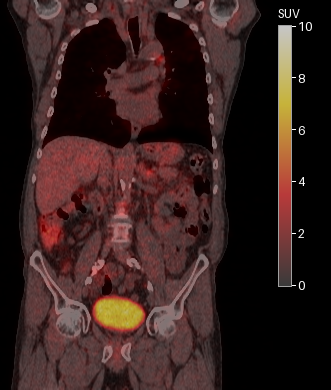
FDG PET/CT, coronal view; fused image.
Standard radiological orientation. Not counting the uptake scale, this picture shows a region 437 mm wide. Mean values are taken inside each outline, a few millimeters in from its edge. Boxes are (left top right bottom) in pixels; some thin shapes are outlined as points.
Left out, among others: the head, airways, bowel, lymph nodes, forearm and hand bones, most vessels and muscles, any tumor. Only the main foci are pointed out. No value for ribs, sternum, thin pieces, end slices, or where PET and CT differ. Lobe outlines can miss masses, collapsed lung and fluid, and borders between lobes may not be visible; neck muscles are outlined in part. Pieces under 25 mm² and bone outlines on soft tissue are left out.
The plane lies in the middle of the trunk.
Left adrenal at (139 161 155 181). Bladder, (92 298 143 331), SUV up to 8.0 here. Liver (35 137 106 213): mean SUV 1.9. Lower lobe of the left lung (138 96 211 149): mean SUV 0.2. Lower lobe of the right lung, (43 94 128 145), mean SUV 0.3. Middle lobe of the right lung (57 84 109 106): mean SUV 0.5. The upper lobe of the left lung is at (155 15 205 117), mean SUV 0.4. Upper lobe of the right lung, (58 19 125 89), mean SUV 0.4. Pancreas (156 167 177 179): mean SUV 1.7. Stomach with its contents (140 142 184 164): mean SUV 1.8. Left lobe of the thyroid: (139 11 140 23). The left atrium is at (119 94 157 121), mean SUV 1.2. Aorta (118 142 134 196) and (140 43 162 59): mean SUV 1.5. Left iliac artery: (128 259 141 269) and (147 279 151 290). Right iliac artery: outline 100,259 101,261 103,261 102,265 98,267 90,276 89,282 86,282 86,277 90,276 92,273 93,264 99,261. Left iliac vein, (114 249 129 263) and (147 291 154 305), mean SUV 1.2. Right common iliac vein: (100 244 109 256). Right iliac vein at (82 285 89 295). IVC, (98 154 110 185), mean SUV 1.6. Portal or splenic vein: (152 167 155 170). The pulmonary artery is at (105 66 158 89), mean SUV 1.1. The left gluteus medius is at (197 274 209 318), mean SUV 0.7. Right gluteus medius, (25 277 36 316), mean SUV 0.9. Left gluteus minimus (187 279 202 325): mean SUV 0.7. Right gluteus minimus (34 272 50 316): mean SUV 0.9. Left iliopsoas muscle, outline 140,221 143,221 160,247 160,256 166,279 182,276 189,264 192,261 194,262 190,278 167,303 162,305 158,305 155,301 152,281 147,275 140,258 137,235 137,227 and (173 332 190 363), mean SUV 1.0. Right iliopsoas muscle, outline 95,229 99,229 97,254 81,283 78,299 71,299 51,278 46,269 46,262 56,274 72,277 79,251 and (46 339 62 359), mean SUV 1.0. Left iliac bone and acetabulum outline 202,253 207,259 207,265 194,279 191,290 185,296 182,302 182,314 179,318 166,318 161,322 156,333 151,335 145,325 151,309 153,307 169,306 172,303 192,276 197,259: mean SUV 0.7. Left pubis (120 341 130 361): mean SUV 1.2. Right iliac bone and acetabulum, outline 34,251 40,253 47,275 59,290 70,300 75,300 85,307 89,315 89,327 85,333 82,331 81,322 76,320 74,316 60,316 57,314 52,292 46,286 41,274 29,263, mean SUV 0.8. Right pubis (102 345 111 361): mean SUV 1.0. The left clavicle is at (175 0 187 6). Right clavicle: (86 4 95 12). The left femur is at (159 319 175 336), mean SUV 0.6. Right femur, (56 311 80 336), mean SUV 0.5. Left humerus, (209 0 237 21), mean SUV 0.3. The right humerus is at (34 0 60 20), mean SUV 0.4. Left scapula: (212 17 226 27) and (197 2 202 8). The vertebrae (parts of two levels) are at (114 214 125 216) and (112 223 130 241), mean SUV 1.9. The right ribs are at (86 21 97 25) and (70 30 78 36) and (62 43 66 50) and (58 54 63 63) and (56 71 59 78) and (51 86 56 96) and (48 107 52 115) and (41 126 47 138) and (37 148 40 156) and (32 174 34 181). The left ribs are at (168 13 179 18) and (189 24 197 31) and (199 37 204 44) and (203 52 207 61) and (206 73 209 81) and (208 94 211 104) and (208 114 212 123) and (211 137 215 147) and (213 159 217 168) and (213 184 216 192).
There is a focus of increased uptake in the chest, left of the midline, next to the aorta (SUV up to 3.8 here), at (157 58 161 61).